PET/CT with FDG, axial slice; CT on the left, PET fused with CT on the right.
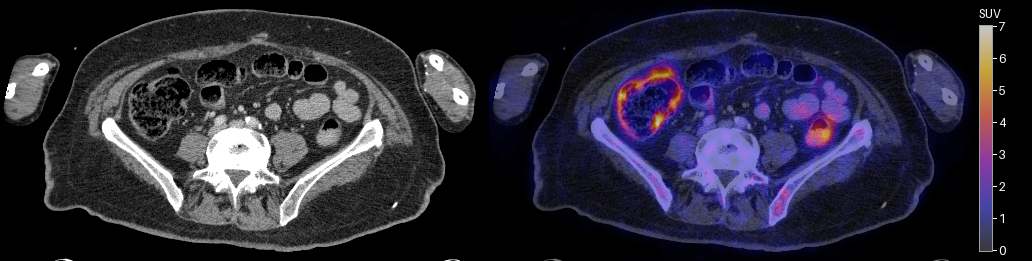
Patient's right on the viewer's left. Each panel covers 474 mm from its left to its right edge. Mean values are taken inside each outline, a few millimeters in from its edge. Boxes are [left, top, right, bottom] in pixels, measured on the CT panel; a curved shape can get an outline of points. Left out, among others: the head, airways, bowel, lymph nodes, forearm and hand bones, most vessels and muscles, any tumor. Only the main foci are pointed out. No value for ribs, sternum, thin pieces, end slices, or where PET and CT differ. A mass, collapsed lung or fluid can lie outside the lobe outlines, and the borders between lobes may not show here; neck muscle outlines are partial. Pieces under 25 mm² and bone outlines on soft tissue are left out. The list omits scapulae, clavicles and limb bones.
The slice passes through the pelvis.
Left iliac artery at [246, 116, 262, 127]. Right iliac artery at [214, 114, 225, 126]. Left iliac vein at [231, 119, 248, 127]. Right iliac vein: [209, 125, 220, 137]. Left deep back muscles [241, 196, 276, 229]: SUVmean 0.8. Right deep back muscles [188, 188, 230, 223]: SUVmean 0.6. Left gluteus medius outline 366,150 373,151 373,163 362,177 328,190 311,203 304,203 304,196 323,176: SUVmean 0.9. The right gluteus medius is at outline 112,147 131,154 156,179 160,190 123,166 112,155, SUVmean 0.5. The left psoas is at [272, 131, 305, 166], SUVmean 0.9. Left iliacus: [303, 165, 314, 172]. Right psoas [178, 133, 205, 161]: SUVmean 1.4. The left hip bone is at outline 372,119 377,119 382,125 379,146 361,150 321,175 300,199 296,217 281,226 280,205 289,191 303,176 350,147 366,122, SUVmean 2.0. Right hip bone, outline 106,118 113,118 127,138 171,174 182,193 179,212 169,203 166,191 147,168 104,135 101,124, SUVmean 1.8. Vertebrae (parts of two levels), [220, 133, 253, 144] and outline 261,134 270,148 265,167 277,176 277,183 254,184 249,181 237,191 235,207 234,194 227,181 212,184 203,178 194,178 195,171 209,164 208,147 211,151 239,153 245,150 251,153 264,146 and [217, 182, 227, 190] and [246, 185, 254, 192], SUVmean 1.4.
There is also increased uptake at [159, 69, 184, 80], [322, 127, 342, 141], [163, 113, 175, 129], [129, 88, 137, 113] and [144, 81, 153, 88] (highest among them: peak above SUV 7, the top of the scale), outside the named organs. Uptake is also increased at [180, 89, 191, 108] (peak SUV 5.4 in this picture).